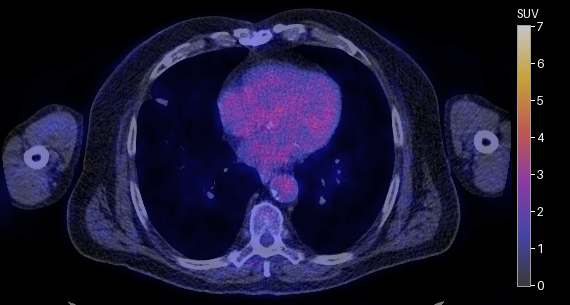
FDG PET/CT, axial slice; PET fused with CT.
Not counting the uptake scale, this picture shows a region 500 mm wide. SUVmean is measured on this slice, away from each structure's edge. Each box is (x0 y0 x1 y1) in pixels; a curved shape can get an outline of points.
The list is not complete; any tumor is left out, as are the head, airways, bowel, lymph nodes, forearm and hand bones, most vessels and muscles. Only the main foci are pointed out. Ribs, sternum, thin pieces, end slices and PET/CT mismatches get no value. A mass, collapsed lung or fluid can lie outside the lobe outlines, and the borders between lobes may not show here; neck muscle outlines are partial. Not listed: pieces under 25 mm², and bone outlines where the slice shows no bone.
The slice passes through the chest.
| Structure | Location | Uptake |
|---|---|---|
| left lower lobe | (292 122 393 252) | SUVmean 0.5 |
| right lower lobe | (137 108 260 258) | SUVmean 0.5 |
| right middle lobe | (143 48 247 136) | SUVmean 0.4 |
| left upper lobe | outline 303,45 339,50 364,65 384,93 390,121 365,124 334,146 323,149 331,143 343,120 345,91 322,64 295,49 | SUVmean 0.4 |
| myocardium | outline 312,73 330,74 339,82 344,91 344,113 336,133 325,146 313,152 301,152 300,147 319,136 334,115 332,88 323,81 312,81 290,109 271,115 271,111 297,82 | SUVmean 1.9 |
| left atrium | (238 130 299 170) | SUVmean 2.2 |
| right atrium | (215 85 263 136) | SUVmean 2.2 |
| left ventricle | (269 82 334 146) | SUVmean 2.2 |
| right ventricle | (244 62 314 113) | SUVmean 1.9 |
| aorta | (269 174 299 201) | SUVmean 2.2 |
| left deep back muscles | (272 258 314 277) | SUVmean 0.8 |
| right deep back muscles | (223 259 262 278) | SUVmean 1.1 |
| left humerus | (474 130 497 153) | SUVmean 0.7 |
| right humerus | (24 146 48 168) | SUVmean 0.9 |
| sternum | (246 30 273 44) | - |
| vertebra | outline 274,205 283,215 281,241 286,247 296,251 299,258 297,263 292,263 280,253 274,253 and (234 242 262 266) | SUVmean 1.1 |
| right ribs | outline 178,47 177,53 183,57 182,60 167,67 156,78 149,78 164,57 and (127 119 136 155) and (131 184 146 229) and (178 250 238 267) | - |
| left ribs | (338 36 370 64) and (392 108 402 146) and outline 395,177 397,177 397,189 394,194 393,204 384,223 378,229 383,218 386,197 and (297 252 303 259) and (311 253 350 263) | - |